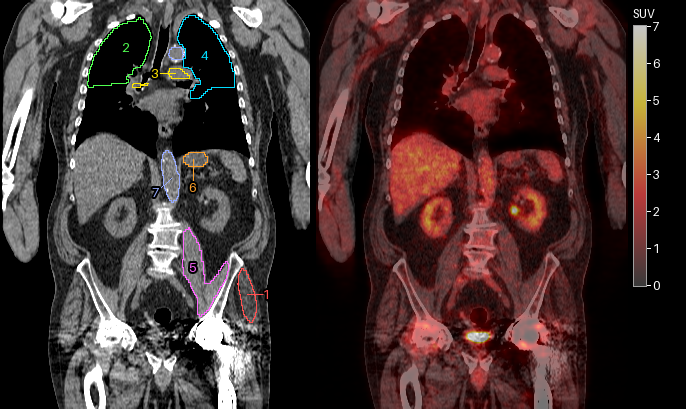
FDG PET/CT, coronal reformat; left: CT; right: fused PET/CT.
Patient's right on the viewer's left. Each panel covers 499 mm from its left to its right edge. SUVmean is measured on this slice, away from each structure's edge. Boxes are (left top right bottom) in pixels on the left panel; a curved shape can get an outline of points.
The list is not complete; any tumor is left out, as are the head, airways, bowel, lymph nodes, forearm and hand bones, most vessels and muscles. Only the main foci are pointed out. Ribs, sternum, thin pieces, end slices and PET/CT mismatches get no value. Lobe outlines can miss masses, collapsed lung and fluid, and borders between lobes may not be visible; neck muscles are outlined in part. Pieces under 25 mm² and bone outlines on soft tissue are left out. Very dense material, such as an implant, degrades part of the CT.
The plane lies in the middle of the trunk.
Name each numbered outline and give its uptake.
1: left gluteus medius, SUVmean about 0.8
2: right upper lobe, SUVmean about 0.5, well below the liver
3: pulmonary artery, SUVmean about 1.9, below the liver
4: left upper lobe, SUVmean about 0.5, well below the liver
5: left iliopsoas, SUVmean about 0.9
6: stomach, SUVmean about 1.6, below the liver
7: aorta, SUVmean about 2.5, similar to the liver
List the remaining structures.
Left adrenal gland: (185 169 195 179)
Right adrenal gland: (135 167 143 183)
Urinary bladder: (146 330 167 346); peak over SUV 7, where the scale ends
Left kidney: (200 188 229 232); SUVmean about 3.0, similar to the liver
Right kidney: (104 197 135 237); SUVmean about 2.9, similar to the liver
Liver: (74 133 144 224); SUVmean about 2.7
Left lower lobe: (172 88 248 155); SUVmean about 0.4, well below the liver
Right lower lobe: (75 86 156 155); SUVmean about 0.5, well below the liver
Right middle lobe: (112 84 126 89)
Spleen: (205 150 246 181); SUVmean about 1.9, below the liver
Left atrium: (143 90 174 117); SUVmean about 2.1, below the liver
Left iliac vein: (167 276 182 290) and (185 295 193 307); SUVmean about 1.8, below the liver
Right iliac vein: outline 144,272 146,274 145,282 140,289 137,305 135,306 135,309 131,310 131,302 136,292 136,285 138,284 141,274
Portal and splenic vein: (211 171 218 175)
Right gluteus medius: (59 278 79 337); SUVmean about 0.8
Left gluteus minimus: (226 285 241 324); SUVmean about 1.0
Right gluteus minimus: (82 281 93 327); SUVmean about 0.7
Right iliopsoas: outline 141,231 143,231 145,238 144,256 140,263 140,271 135,284 123,300 123,318 118,320 100,294 94,282 94,274 110,289 117,289 124,257 134,238 and (99 355 106 369); SUVmean about 0.8
Left hip bone: outline 232,251 236,253 243,264 229,283 225,303 220,315 224,327 218,329 211,325 203,332 203,337 199,342 196,340 195,342 186,342 192,326 198,323 211,309 216,296 227,279 230,253; SUVmean about 1.0
Left pubic body: (164 356 175 370)
Right ilium and acetabulum: outline 86,257 93,282 111,314 118,321 128,325 137,340 138,344 130,350 124,348 115,335 106,329 102,329 99,325 100,315 94,305 89,287 80,272 77,271 77,265; SUVmean about 1.5
Right pubic bone: (144 351 159 372); SUVmean about 0.9
Left femur: (194 323 224 354) and (218 358 235 408); SUVmean about 0.7
Right femur: (84 360 104 408) and (94 326 120 350); SUVmean about 0.9
Left humerus: (306 163 309 185)
Right humerus: outline 30,86 31,98 28,112 26,113 10,171 12,183 5,185 2,183 2,154 4,146 16,109 24,92 and (51 0 64 18); SUVmean about 0.9
Left scapula: (233 6 261 27); SUVmean about 0.9
Right scapula: (60 0 91 23); SUVmean about 1.1
Vertebrae (parts of three levels): (151 208 178 226) and (148 229 180 249) and (148 250 175 273); SUVmean about 1.7
Right ribs: (127 15 134 20) and (108 23 118 29) and (94 39 101 46) and (87 54 92 59) and (82 68 87 76) and (80 84 85 93) and (77 99 83 110) and (75 118 79 127) and (71 135 75 143) and (70 159 74 168) and (70 195 73 200)
Left ribs: (196 11 201 18) and (210 21 218 27) and (219 36 226 42) and (229 51 234 57) and (233 66 238 74) and (237 83 242 91) and (238 98 243 108) and (242 116 246 125) and (247 133 249 143) and (249 158 253 166) and (252 189 256 196)
On PET there is increased uptake at (194 206 202 213), in or next to the left kidney (peak over SUV 7, where the scale ends). Increased uptake in or close to the right kidney lies at (110 218 114 224) and (111 206 114 209); highest among them: peak SUV 4.6 in this picture.